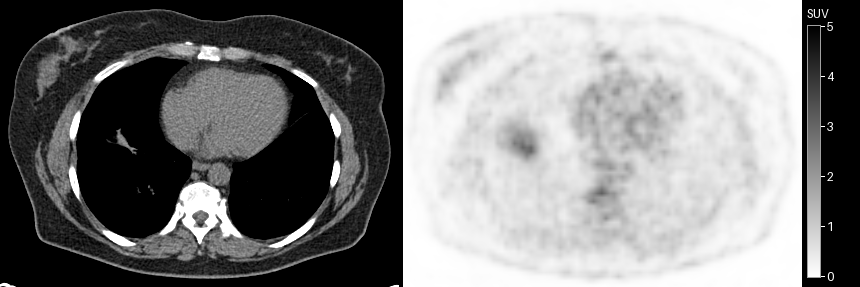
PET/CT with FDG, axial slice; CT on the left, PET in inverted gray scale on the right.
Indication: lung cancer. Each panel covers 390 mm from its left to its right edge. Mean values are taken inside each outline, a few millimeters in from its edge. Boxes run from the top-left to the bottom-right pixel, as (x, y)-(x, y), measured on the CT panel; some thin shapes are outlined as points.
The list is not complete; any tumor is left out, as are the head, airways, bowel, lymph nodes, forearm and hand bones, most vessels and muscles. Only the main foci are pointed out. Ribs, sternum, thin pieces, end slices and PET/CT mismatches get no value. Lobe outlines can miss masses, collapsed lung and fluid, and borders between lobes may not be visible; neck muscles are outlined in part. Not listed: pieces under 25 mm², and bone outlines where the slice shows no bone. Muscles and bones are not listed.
Chest.
| Structure | Location | Uptake |
|---|---|---|
| left lower lobe | (228, 113)-(334, 238) | SUVmean about 0.7 |
| right lower lobe | (78, 127)-(190, 236) | SUVmean about 0.6 |
| right middle lobe | (79, 59)-(184, 135) | SUVmean about 0.5 |
| left upper lobe | outline (265, 65) (281, 68) (311, 85) (324, 113) (305, 113) (293, 123) (295, 93) (280, 73) | - |
| myocardium | outline (258, 76) (272, 77) (286, 91) (286, 119) (280, 132) (263, 149) (250, 155) (236, 155) (231, 150) (255, 144) (275, 124) (281, 107) (276, 88) (266, 83) (255, 84) (215, 122) (214, 127) (210, 117) (233, 92) | SUVmean about 1.0 |
| left atrium | (202, 130)-(230, 155) | SUVmean about 1.3 |
| right atrium | (161, 89)-(207, 146) | SUVmean about 1.3 |
| left ventricle | (215, 84)-(280, 149) | SUVmean about 1.5 |
| right ventricle | (186, 68)-(254, 117) | SUVmean about 1.4 |
| aorta | (208, 162)-(230, 184) | SUVmean about 1.4 |